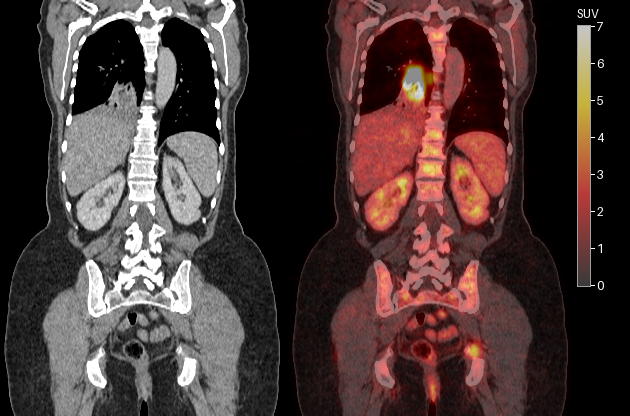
FDG PET/CT, coronal view; left: CT; right: fused PET/CT.
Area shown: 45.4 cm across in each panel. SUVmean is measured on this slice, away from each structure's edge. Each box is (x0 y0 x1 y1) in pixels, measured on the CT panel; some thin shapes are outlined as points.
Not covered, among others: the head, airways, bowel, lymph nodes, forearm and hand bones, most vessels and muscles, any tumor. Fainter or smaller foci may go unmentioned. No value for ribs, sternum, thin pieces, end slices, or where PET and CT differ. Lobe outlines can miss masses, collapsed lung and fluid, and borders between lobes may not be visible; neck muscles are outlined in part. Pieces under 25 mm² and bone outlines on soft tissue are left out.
The plane lies in the back part of the trunk.
Right adrenal: (120 157 123 166). Left kidney, (162 156 200 224), mean SUV 3.1, above the liver. The right kidney is at (76 171 124 229), mean SUV 3.2, above the liver. The liver is at (65 114 128 196), mean SUV 2.2. Lower lobe of the left lung (159 54 219 143): mean SUV 0.6, well below the liver. The lower lobe of the right lung is at (72 82 113 113) and (137 82 144 104) and (134 58 143 76), mean SUV 0.5, well below the liver. Upper lobe of the left lung (161 19 212 72): mean SUV 0.5, well below the liver. Upper lobe of the right lung, (75 21 143 96), mean SUV 0.6, well below the liver. Spleen, (166 133 216 196), mean SUV 2.7, above the liver. Aorta, (155 49 176 106), mean SUV 1.4, below the liver. Left paraspinal muscles, (161 249 182 263) and (151 0 166 8), mean SUV 0.8. Right paraspinal muscles (103 244 126 273) and (124 0 140 10): mean SUV 0.8. Left gluteus maximus, (192 285 240 415), mean SUV 0.5. Right gluteus maximus, (45 287 88 415), mean SUV 0.7. The left gluteus medius is at (189 266 205 303), mean SUV 0.7. The right gluteus medius is at (75 266 88 308), mean SUV 0.8. Left psoas muscle (156 193 170 226): mean SUV 0.8. Right psoas muscle, (114 197 127 224), mean SUV 0.7. Left iliac bone, (169 260 190 312), mean SUV 2.8. Left ischium, (178 358 194 385), mean SUV 1.5. Left pelvic bone at (177 347 180 353). The right iliac bone is at (86 260 105 316), mean SUV 2.3. The right ischium is at (86 360 105 387), mean SUV 1.4. The right pelvic bone is at (98 349 102 355). Sacrum (104 279 174 312) and (144 279 153 289) and (125 279 133 288) and (157 281 160 284): mean SUV 2.4. Left clavicle: (205 0 210 3). Right clavicle, (76 0 96 14), mean SUV 0.6. The left scapula is at outline 222,0 232,0 234,4 221,30 226,56 226,83 222,37 220,32 211,25 211,22 218,22 224,16 225,6, mean SUV 1.0. Right scapula, outline 89,15 90,21 88,25 83,25 82,27 79,27 78,29 73,31 72,35 70,36 69,39 69,50 67,52 66,66 63,75 63,81 64,82 63,98 60,98 60,94 62,89 62,75 64,70 66,54 68,48 68,26 71,19 77,19 78,17 88,17 and (71 0 76 1), mean SUV 1.2. Vertebrae (parts of 17 levels), (144 0 148 5) and (137 4 155 14) and (150 7 170 20) and (125 11 141 20) and (140 24 158 42) and (142 43 157 55) and (145 56 156 68) and (147 69 153 70) and (145 97 150 98) and (141 105 153 108) and (138 111 154 125) and (134 126 155 141) and (131 142 156 158) and (129 159 155 177) and (129 182 154 200) and (148 204 153 213) and (131 206 135 214) and (126 223 142 252) and (148 223 165 252) and (125 238 128 248) and (156 242 160 252) and (125 249 158 271) and (121 260 124 265) and outline 137,266 146,268 152,275 160,274 160,280 152,280 146,274 139,273 133,274 124,282 120,276 121,272 123,274 130,274 131,270, mean SUV 3.3. Right ribs: outline 117,13 124,13 125,16 123,18 117,18 116,20 106,21 99,27 93,29 96,22 102,21 107,17 116,15 and (135 26 138 33) and (79 36 85 44) and (73 51 77 59) and (72 64 77 72) and (70 79 75 87) and (70 96 73 104) and (67 114 70 125) and (62 141 66 151) and (62 171 64 181) and (65 202 69 211). The left ribs are at (158 24 161 31) and (201 28 207 36) and (208 43 212 51) and (211 62 215 70) and (214 79 218 89) and (214 99 218 108) and (216 118 219 128) and (219 142 223 153) and (217 171 219 181) and (211 197 214 207) and (202 217 204 222).
Increased uptake in or close to the left kidney lies at (167 165 177 177), (180 197 185 200) and (183 206 191 214); brightest of these: SUV up to 5.0 here. Increased uptake in or close to the right kidney lies at (85 212 89 214), (90 191 94 198) and (109 178 118 196); highest among them: SUV up to 5.8 here.
Increased uptake in the chest, right of the midline, next to the lower lobe of the right lung and the upper lobe of the right lung covers (113 64 148 104) (peak above the display maximum of SUV 7).
There is also increased uptake at (181 347 189 355) (SUV up to 5.1 here).